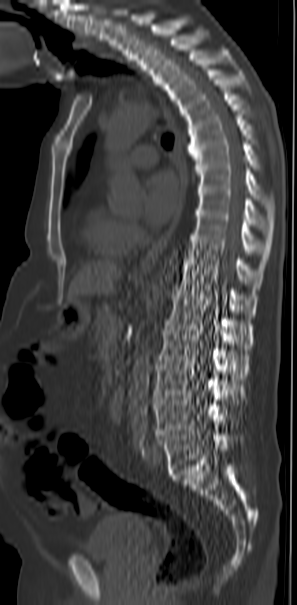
CT, curved sagittal reformat along the spine, bone window.
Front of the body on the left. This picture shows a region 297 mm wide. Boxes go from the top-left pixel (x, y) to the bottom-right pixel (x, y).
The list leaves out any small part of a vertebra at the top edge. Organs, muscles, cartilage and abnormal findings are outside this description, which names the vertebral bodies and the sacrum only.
Vertebral levels from the top down:
C3: (55, 0) to (73, 24) (only partly shown)
C4: (73, 15) to (87, 29)
C5: (88, 20) to (103, 34)
C6: (103, 24) to (118, 41)
C7: (115, 30) to (133, 51)
T1: (130, 40) to (152, 64)
T2: (145, 54) to (166, 79)
T3: (163, 68) to (182, 94)
T4: (175, 84) to (202, 109)
T5: (185, 103) to (214, 129)
T6: (196, 120) to (223, 144)
T7: (198, 145) to (229, 169)
T8: (200, 170) to (229, 189)
T9: (198, 195) to (229, 214)
T10: (196, 220) to (226, 240)
T11: (189, 245) to (219, 274)
T12: (177, 269) to (217, 299)
L1: (166, 300) to (203, 329)
L2: (162, 335) to (199, 364)
L3: (156, 365) to (193, 394)
L4: (155, 400) to (190, 430)
L5: (164, 434) to (199, 469)
Sacrum and coccyx: (174, 455) to (258, 594)